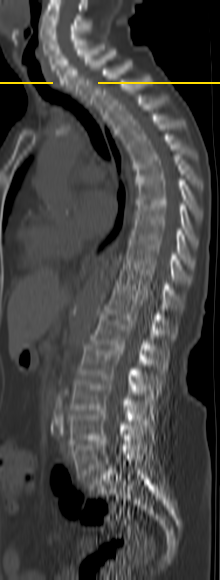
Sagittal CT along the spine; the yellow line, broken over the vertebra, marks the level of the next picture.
Level: C7.
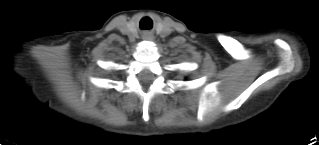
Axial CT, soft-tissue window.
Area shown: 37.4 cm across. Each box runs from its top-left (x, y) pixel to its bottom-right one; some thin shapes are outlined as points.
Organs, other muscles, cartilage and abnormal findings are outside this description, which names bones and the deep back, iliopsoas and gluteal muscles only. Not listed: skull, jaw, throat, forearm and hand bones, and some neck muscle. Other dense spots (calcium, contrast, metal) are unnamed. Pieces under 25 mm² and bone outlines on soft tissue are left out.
| Structure | Location |
|---|---|
| part of C6 | (139, 41) to (153, 45) |
| C7 vertebra | (133, 45) to (159, 61) |
| part of T1 | (128, 62) to (161, 77) |
| part of T2 | outline (129, 78) (134, 79) (145, 94) (159, 78) (172, 91) (156, 92) (150, 98) (146, 120) (143, 118) (144, 100) (141, 95) (134, 91) (119, 91) (122, 83) |
| left 1st rib | (161, 60) to (199, 71) |
| left 2nd rib | (167, 77) to (205, 89) |
| right 1st rib | (94, 59) to (132, 69) |
| right 2nd rib | (93, 79) to (124, 89) |
| left clavicle | (220, 37) to (252, 59) |
| left scapula | outline (278, 40) (284, 42) (290, 50) (289, 67) (258, 85) (237, 107) (227, 109) (226, 106) (256, 79) (280, 64) (276, 45) and (199, 84) to (217, 117) |
| left deep back muscles | (150, 94) to (172, 117) |
| right deep back muscles | (117, 93) to (140, 116) |